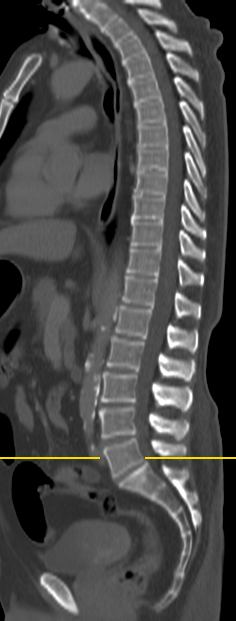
Sagittal CT along the spine; the yellow line, broken over the vertebra, marks the level of the next picture.
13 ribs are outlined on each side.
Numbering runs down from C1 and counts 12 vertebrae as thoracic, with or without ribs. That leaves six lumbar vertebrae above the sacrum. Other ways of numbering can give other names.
The slice is at L6.
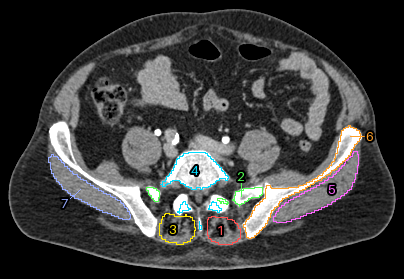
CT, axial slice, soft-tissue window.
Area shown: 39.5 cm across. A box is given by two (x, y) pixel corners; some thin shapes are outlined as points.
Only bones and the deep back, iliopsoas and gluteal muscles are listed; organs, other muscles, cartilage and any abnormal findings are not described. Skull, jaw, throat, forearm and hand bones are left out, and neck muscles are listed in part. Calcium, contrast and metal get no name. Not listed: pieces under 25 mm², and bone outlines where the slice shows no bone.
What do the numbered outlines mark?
1: left deep back muscles
2: sacrum
3: right deep back muscles
4: L6 vertebra
5: left gluteus medius
6: left ilium
7: right gluteus medius
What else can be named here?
Right ilium: outline (59, 121) (66, 122) (70, 151) (79, 165) (106, 184) (138, 188) (139, 198) (156, 221) (153, 235) (148, 237) (142, 232) (131, 211) (116, 195) (59, 157) (50, 138) (51, 125)
Left gluteus maximus: (282, 223)-(298, 230)
Right gluteus maximus: (99, 219)-(132, 233)
Left psoas: (239, 130)-(277, 172)
Left iliacus: outline (335, 139) (337, 142) (331, 161) (311, 178) (291, 184) (268, 181) (271, 174) (284, 170) (311, 170) (324, 158)
Right psoas: (124, 130)-(160, 167)
Right iliacus: (94, 163)-(129, 182)